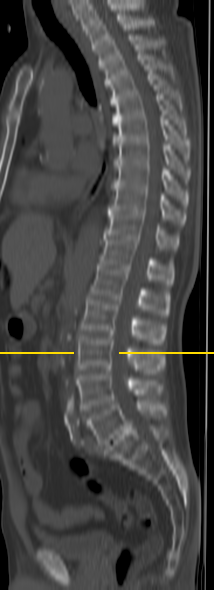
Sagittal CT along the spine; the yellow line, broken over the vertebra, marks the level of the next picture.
The line runs through the body of L3.
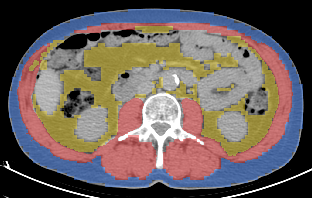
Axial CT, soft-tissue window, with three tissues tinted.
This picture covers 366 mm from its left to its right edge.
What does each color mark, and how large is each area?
Yellow: visceral fat, 128 cm²
Blue: subcutaneous fat, 125 cm²
Red: skeletal muscle, 145 cm²